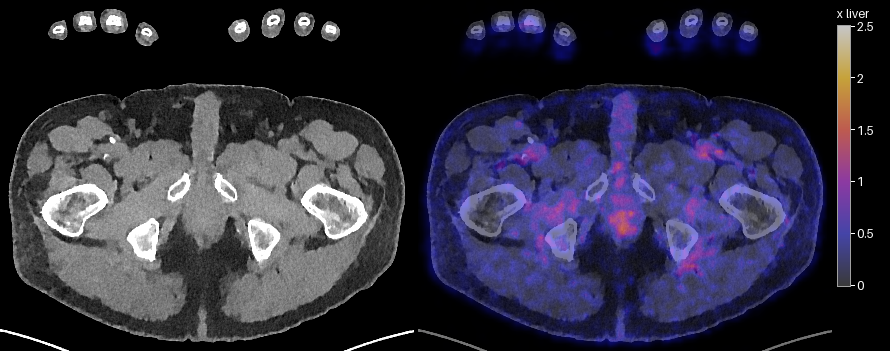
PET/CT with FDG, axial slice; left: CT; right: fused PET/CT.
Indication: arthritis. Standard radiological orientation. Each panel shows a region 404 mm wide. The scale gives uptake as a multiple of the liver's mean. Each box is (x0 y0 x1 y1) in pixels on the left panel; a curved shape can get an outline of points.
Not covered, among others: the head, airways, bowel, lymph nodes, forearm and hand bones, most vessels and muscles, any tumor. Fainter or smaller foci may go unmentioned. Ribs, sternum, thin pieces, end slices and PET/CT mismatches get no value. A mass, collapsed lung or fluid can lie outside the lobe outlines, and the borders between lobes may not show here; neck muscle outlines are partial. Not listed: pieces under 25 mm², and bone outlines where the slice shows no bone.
The slice passes through the pelvis.
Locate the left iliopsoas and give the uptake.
At (302 166 322 185); mean uptake 0.2 times the liver's.
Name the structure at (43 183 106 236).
Right femur, mean uptake 0.2 times the liver's.
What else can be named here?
Left gluteus maximus: (226 241 358 318); mean uptake 0.3 times the liver's
Left inferior pubic (ischiopubic) ramus: (215 174 238 207); mean uptake 0.4 times the liver's
Left femur: (302 185 366 237); mean uptake 0.2 times the liver's
Right gluteus maximus: (46 238 182 317); mean uptake 0.3 times the liver's
Right iliopsoas: (85 166 108 183); mean uptake 0.2 times the liver's
Right inferior pubic (ischiopubic) ramus: (167 174 188 203); mean uptake 0.3 times the liver's
Left ischium: (247 220 278 262); mean uptake 0.3 times the liver's
Right ischium: (127 220 159 260); mean uptake 0.4 times the liver's